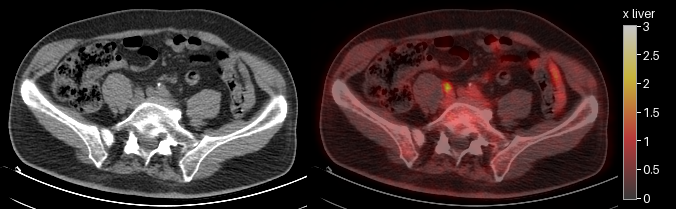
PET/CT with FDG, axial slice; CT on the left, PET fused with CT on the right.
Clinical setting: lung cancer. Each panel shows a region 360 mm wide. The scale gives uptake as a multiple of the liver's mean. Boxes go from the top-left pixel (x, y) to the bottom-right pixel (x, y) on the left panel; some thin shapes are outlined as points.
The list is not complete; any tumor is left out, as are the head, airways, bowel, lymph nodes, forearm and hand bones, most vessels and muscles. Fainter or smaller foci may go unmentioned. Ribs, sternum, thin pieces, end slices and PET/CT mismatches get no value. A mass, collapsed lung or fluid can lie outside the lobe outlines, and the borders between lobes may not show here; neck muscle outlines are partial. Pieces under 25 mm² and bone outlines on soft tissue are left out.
Pelvis.
| Structure | Location | Uptake |
|---|---|---|
| left common iliac artery | (157, 83) to (173, 100) | - |
| right iliac artery | (134, 88) to (142, 95) | - |
| left common iliac vein | (147, 87) to (173, 105) | - |
| right common iliac vein | (129, 95) to (141, 106) | - |
| left deep back muscles | (149, 159) to (177, 180) | mean uptake 0.4 times the liver's |
| right deep back muscles | (108, 152) to (140, 173) | mean uptake 0.4 times the liver's |
| left gluteus maximus | (200, 168) to (216, 175) | - |
| right gluteus maximus | (78, 155) to (86, 161) | - |
| left gluteus medius | (204, 128) to (275, 165) | mean uptake 0.3 times the liver's |
| right gluteus medius | outline (34, 111) (68, 127) (82, 140) (85, 150) (67, 143) (44, 128) (36, 120) | mean uptake 0.3 times the liver's |
| left psoas | (186, 90) to (219, 120) | mean uptake 0.3 times the liver's |
| left iliacus | (210, 117) to (254, 135) | - |
| right psoas | (102, 74) to (132, 110) | mean uptake 0.4 times the liver's |
| right iliopsoas | (64, 109) to (82, 119) | - |
| left ilium | outline (279, 95) (283, 97) (286, 107) (281, 121) (259, 132) (216, 146) (202, 158) (191, 178) (185, 180) (180, 161) (204, 137) (223, 137) (245, 128) (261, 116) (272, 99) | mean uptake 0.5 times the liver's |
| right ilium | outline (26, 80) (30, 80) (58, 111) (83, 125) (96, 128) (106, 153) (99, 167) (89, 157) (87, 145) (73, 129) (25, 102) (21, 89) | mean uptake 0.6 times the liver's |
| sacrum | (153, 125) to (196, 153) and (101, 129) to (113, 144) and (127, 140) to (136, 148) | - |
| vertebra | (115, 104) to (174, 134) and (131, 148) to (150, 160) | mean uptake 0.9 times the liver's |